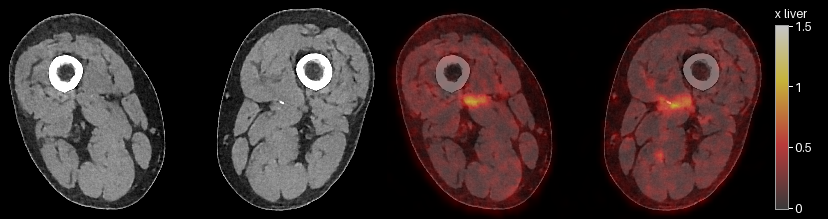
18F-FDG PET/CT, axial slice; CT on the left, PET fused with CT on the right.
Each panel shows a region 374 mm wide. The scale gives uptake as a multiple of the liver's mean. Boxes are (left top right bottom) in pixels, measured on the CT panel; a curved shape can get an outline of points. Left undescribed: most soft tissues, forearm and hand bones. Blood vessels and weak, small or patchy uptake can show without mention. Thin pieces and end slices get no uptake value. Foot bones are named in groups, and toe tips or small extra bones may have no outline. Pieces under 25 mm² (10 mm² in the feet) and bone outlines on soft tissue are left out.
Thigh level.
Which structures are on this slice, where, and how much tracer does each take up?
Left femur, (297 52 331 90), mean uptake 0.1 times the liver's. Right femur (48 54 83 91): mean uptake 0.1 times the liver's.